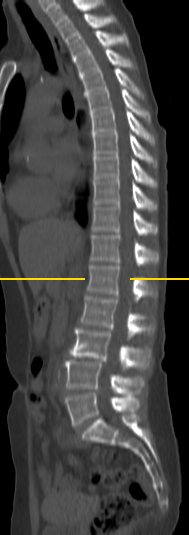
The yellow line on this side view shows where the following axial slice lies.
The line runs through the body of L1.
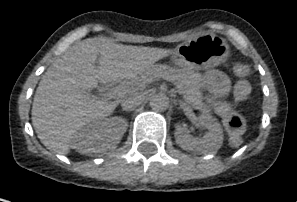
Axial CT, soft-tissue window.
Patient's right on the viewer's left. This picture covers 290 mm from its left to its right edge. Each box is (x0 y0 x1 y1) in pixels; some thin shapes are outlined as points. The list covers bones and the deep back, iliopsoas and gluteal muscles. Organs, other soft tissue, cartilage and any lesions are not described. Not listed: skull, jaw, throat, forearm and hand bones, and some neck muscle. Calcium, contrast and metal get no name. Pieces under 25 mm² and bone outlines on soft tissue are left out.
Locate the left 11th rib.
At (233 148 244 157).
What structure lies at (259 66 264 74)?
Left 8th rib.
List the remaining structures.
Right 8th rib: (36 68 42 74)
Left 10th rib: (263 115 268 126)
Right 10th rib: (25 123 31 135)
Left deep back muscles: (149 160 216 183)
Right deep back muscles: (83 160 141 181)
Left 9th rib: (263 86 268 94)
L1 vertebra: (124 112 176 168)
Right 9th rib: (27 89 31 97)
Right 11th rib: (57 156 68 163)
Right 12th rib: (95 159 101 163)